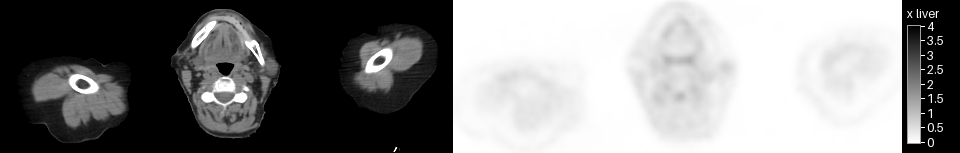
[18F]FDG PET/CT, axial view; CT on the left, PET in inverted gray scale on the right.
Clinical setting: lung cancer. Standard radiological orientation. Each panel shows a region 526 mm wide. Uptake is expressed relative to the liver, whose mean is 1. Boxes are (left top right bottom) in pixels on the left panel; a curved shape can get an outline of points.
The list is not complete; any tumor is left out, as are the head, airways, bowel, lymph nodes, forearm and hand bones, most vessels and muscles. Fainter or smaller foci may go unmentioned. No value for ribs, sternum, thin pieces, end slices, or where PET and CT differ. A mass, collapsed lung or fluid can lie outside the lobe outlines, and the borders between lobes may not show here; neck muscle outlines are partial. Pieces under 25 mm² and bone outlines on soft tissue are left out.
Level of the middle cervical spine.
Structures:
- Left humerus: (367 48 393 71); mean uptake 0.5 times the liver's
- Right humerus: (68 74 96 93); mean uptake 0.3 times the liver's
- Cervical vertebrae (parts of two levels): (215 77 233 90) and (243 86 247 90) and (202 89 226 106) and (228 93 246 103)